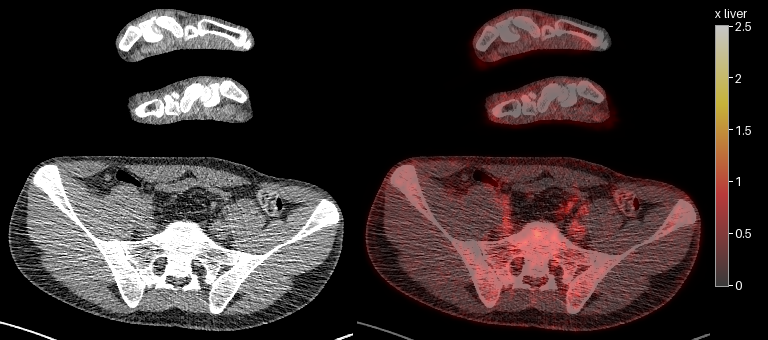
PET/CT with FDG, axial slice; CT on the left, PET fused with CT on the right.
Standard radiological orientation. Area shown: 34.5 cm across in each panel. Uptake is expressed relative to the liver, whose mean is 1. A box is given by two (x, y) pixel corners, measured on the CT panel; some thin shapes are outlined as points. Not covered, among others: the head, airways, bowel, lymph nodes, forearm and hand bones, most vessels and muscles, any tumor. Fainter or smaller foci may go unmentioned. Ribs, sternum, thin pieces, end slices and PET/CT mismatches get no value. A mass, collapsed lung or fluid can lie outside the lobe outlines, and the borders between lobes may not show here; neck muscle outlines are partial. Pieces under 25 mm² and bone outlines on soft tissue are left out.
Pelvic level.
The right iliac artery is at (142, 196)-(151, 205). The left iliac vein is at (211, 220)-(227, 236). Right iliac vein at (143, 206)-(151, 225). Left paraspinal muscles, (180, 291)-(205, 310), about 0.3 x liver. The right paraspinal muscles are at (145, 288)-(173, 309), about 0.3 x liver. The left gluteus maximus is at (232, 285)-(287, 312), about 0.2 x liver. The right gluteus maximus is at outline (43, 256) (56, 257) (107, 288) (116, 297) (116, 309) (101, 306) (66, 284) (44, 266), about 0.2 x liver. Left gluteus medius (246, 228)-(333, 287): about 0.2 x liver. The right gluteus medius is at (28, 196)-(110, 279), about 0.2 x liver. Right gluteus minimus at (49, 203)-(65, 218). Left iliopsoas muscle (223, 200)-(312, 250): about 0.2 x liver. Right iliopsoas muscle, (66, 182)-(144, 238), about 0.2 x liver. Left iliac bone outline (322, 200) (334, 205) (338, 220) (269, 255) (249, 272) (222, 310) (212, 312) (209, 306) (212, 284) (239, 260) (240, 254) (262, 254) (290, 239) (307, 223): about 0.5 x liver. Right iliac bone, outline (44, 165) (56, 166) (60, 183) (79, 218) (99, 236) (121, 242) (127, 261) (144, 283) (142, 295) (134, 307) (124, 300) (96, 244) (34, 184) (37, 171), about 0.5 x liver. The sacrum is at (122, 222)-(239, 291), about 0.7 x liver.